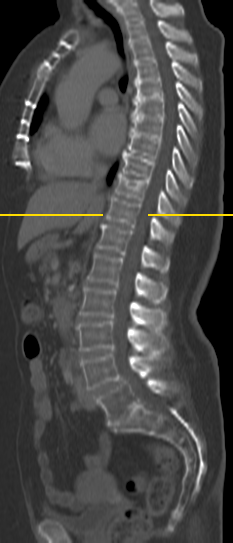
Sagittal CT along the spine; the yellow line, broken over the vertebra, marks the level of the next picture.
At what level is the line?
Level: T11.
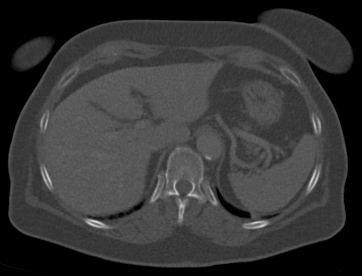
Transverse CT slice, bone window.
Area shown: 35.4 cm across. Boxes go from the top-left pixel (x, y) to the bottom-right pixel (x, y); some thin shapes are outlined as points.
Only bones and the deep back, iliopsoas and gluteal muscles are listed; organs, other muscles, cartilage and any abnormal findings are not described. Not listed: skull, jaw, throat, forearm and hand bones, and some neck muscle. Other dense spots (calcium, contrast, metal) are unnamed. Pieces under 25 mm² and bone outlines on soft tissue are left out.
The part of T10 is at (175, 198) to (188, 221). The T11 vertebra is at (162, 148) to (205, 201). Left rib 7: (282, 68) to (299, 86). Left rib 8 at (312, 112) to (321, 135). Left rib 9: (304, 165) to (319, 195). Left rib 10: (242, 220) to (268, 228). Left rib 11: (203, 184) to (217, 204). Right rib 7: (58, 71) to (76, 87). Right rib 8 at (40, 111) to (48, 133). The right rib 9 is at (40, 164) to (53, 191). Right rib 10 at (85, 218) to (114, 228). Right rib 11: (150, 176) to (164, 202). The left paraspinal muscles are at (186, 204) to (236, 241). Right paraspinal muscles at (125, 202) to (176, 240).